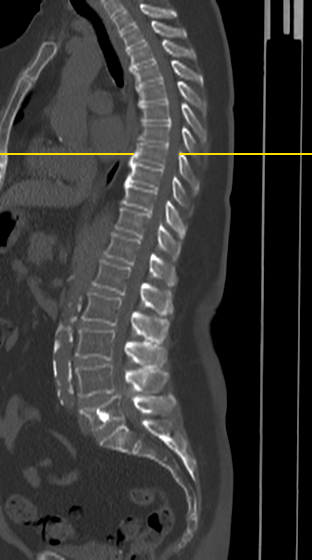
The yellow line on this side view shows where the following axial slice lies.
The line crosses the T8 vertebral body.
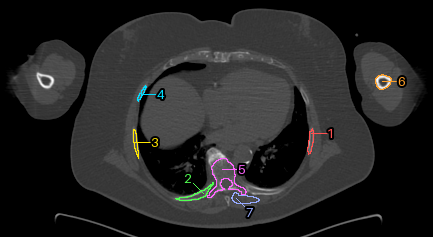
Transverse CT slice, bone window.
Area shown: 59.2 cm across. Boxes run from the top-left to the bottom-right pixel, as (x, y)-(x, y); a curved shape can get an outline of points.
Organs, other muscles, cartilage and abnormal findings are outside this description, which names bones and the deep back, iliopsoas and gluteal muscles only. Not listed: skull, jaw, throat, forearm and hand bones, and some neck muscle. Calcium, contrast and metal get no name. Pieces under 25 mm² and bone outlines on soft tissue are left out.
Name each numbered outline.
1: left 7th rib
2: right 8th rib
3: right 7th rib
4: right 6th rib
5: T8 vertebra
6: left humerus
7: left deep back muscles
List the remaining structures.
Part of T7: (224, 196)-(228, 202)
Left 5th rib: (268, 59)-(284, 67)
Left 6th rib: (301, 88)-(308, 105)
Left 8th rib: (240, 182)-(282, 194)
Right 5th rib: (163, 60)-(172, 69)
Sternum: (212, 52)-(230, 62)
Right humerus: (36, 72)-(54, 89)
Right deep back muscles: (194, 195)-(224, 207)